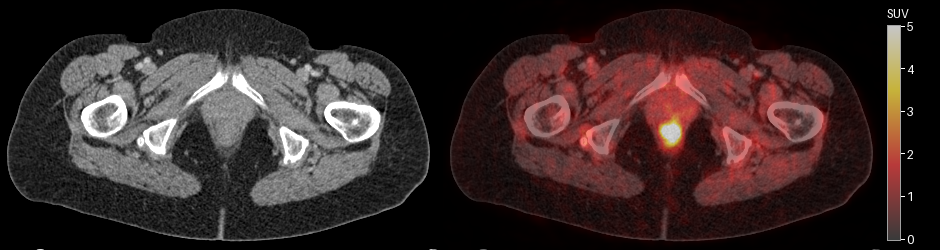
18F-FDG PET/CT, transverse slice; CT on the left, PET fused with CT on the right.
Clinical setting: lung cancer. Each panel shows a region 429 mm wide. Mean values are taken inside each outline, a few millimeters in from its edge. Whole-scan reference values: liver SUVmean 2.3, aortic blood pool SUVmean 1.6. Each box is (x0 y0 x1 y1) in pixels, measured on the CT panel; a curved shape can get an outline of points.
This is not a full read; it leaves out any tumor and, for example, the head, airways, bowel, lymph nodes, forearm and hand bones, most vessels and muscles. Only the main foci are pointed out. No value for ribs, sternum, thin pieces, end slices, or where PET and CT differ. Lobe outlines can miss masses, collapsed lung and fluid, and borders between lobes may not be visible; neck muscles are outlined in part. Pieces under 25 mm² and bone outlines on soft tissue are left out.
The slice passes through the pelvis.
On this slice:
Left gluteus maximus: (255 149 374 205); SUVmean 0.9
Right gluteus maximus: (72 143 197 196); SUVmean 0.6
Left iliopsoas: (318 83 337 102); SUVmean 1.4
Right iliopsoas: (115 80 131 97)
Left ischium: (278 126 306 163); SUVmean 1.1
Left pubic bone: outline 234,72 240,72 248,85 262,97 266,110 232,83; SUVmean 1.2
Right ischium: (138 118 176 154); SUVmean 0.9
Right pubic bone: outline 220,71 226,74 225,82 186,106 192,95
Left femur: (324 101 379 141); SUVmean 0.6
Right femur: (81 95 127 137); SUVmean 0.8
There is increased uptake outside the named organs at (218 123 237 143) (peak above SUV 5, the top of the scale).